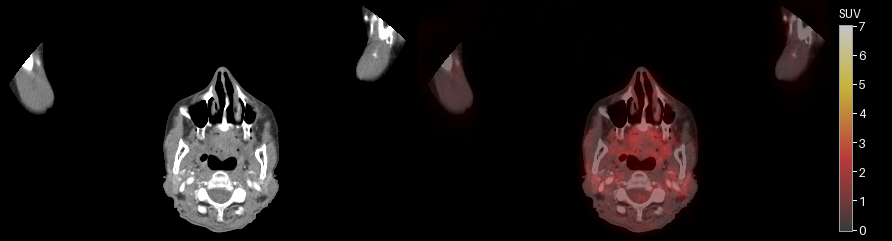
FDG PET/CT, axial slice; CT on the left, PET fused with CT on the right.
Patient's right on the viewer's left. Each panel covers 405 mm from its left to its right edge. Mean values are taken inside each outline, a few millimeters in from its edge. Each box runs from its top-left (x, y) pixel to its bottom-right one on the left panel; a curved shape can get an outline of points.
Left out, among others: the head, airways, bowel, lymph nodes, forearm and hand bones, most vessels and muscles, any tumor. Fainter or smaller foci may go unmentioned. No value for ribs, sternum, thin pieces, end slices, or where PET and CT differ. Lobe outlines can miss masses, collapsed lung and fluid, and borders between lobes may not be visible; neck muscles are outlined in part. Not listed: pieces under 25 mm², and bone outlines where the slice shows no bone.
Level of the upper cervical spine.
Anatomy and uptake:
Left humerus: (375, 19) to (392, 39)
Right humerus: (26, 60) to (32, 70)
Cervical vertebra: (204, 180) to (214, 187) and (226, 182) to (231, 188) and outline (201, 188) (205, 189) (206, 195) (212, 202) (220, 205) (228, 202) (237, 188) (243, 189) (245, 196) (242, 201) (232, 201) (224, 207) (222, 219) (218, 219) (218, 209) (211, 202) (198, 198) (198, 191)